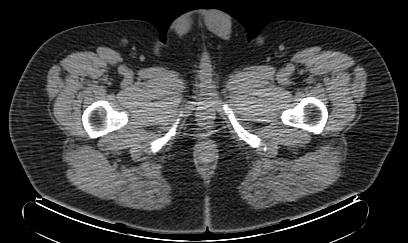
CT, axial slice, soft-tissue window.
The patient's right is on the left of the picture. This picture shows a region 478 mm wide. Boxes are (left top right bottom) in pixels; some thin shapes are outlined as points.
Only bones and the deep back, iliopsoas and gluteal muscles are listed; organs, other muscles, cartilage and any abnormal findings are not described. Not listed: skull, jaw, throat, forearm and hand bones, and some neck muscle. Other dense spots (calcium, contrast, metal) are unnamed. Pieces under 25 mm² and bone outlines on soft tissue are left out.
Pelvic level.
| Structure | Location |
|---|---|
| left ischiopubic ramus and ischium | outline 224,104 232,111 236,121 248,133 259,139 259,146 253,147 239,137 223,109 |
| right ischiopubic ramus and ischium | outline 176,123 174,133 169,139 156,151 152,151 152,142 163,137 |
| left femur | (282 97 327 133) |
| right femur | (82 101 126 137) |
| left gluteus maximus | (243 145 341 205) |
| right gluteus maximus | (66 148 168 208) |